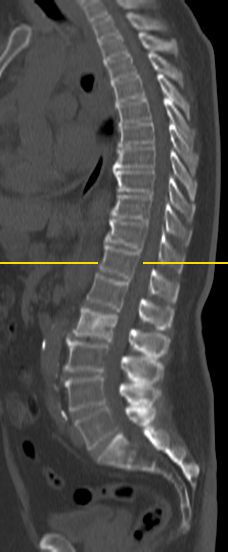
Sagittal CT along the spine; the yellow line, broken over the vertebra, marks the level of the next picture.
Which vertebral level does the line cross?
The line runs through the body of T12.
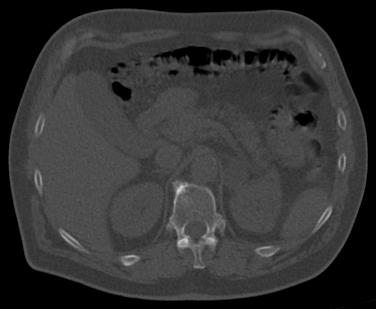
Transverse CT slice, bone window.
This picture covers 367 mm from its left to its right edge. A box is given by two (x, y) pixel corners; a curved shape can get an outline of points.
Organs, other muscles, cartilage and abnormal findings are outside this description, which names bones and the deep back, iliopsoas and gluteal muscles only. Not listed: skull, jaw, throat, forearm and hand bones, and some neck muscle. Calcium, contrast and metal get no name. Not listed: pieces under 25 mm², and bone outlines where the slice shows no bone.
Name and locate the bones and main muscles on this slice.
[{"structure": "part of T11", "location": "outline (185, 241) (190, 241) (192, 244) (210, 241) (211, 246) (205, 245) (200, 250) (200, 260) (204, 264) (204, 268) (195, 268) (195, 255) (190, 248) (187, 246) (180, 248) (180, 244)"}, {"structure": "T12 vertebra", "location": "(169, 183)-(219, 249)"}, {"structure": "left 8th rib", "location": "(337, 108)-(346, 129)"}, {"structure": "left 9th rib", "location": "(339, 153)-(344, 170)"}, {"structure": "left 10th rib", "location": "(313, 205)-(332, 230)"}, {"structure": "left 11th rib", "location": "(255, 245)-(280, 255)"}, {"structure": "left 12th rib", "location": "(218, 222)-(224, 231)"}, {"structure": "right 8th rib", "location": "(36, 113)-(44, 135)"}, {"structure": "right 9th rib", "location": "(34, 168)-(41, 192)"}, {"structure": "right 10th rib", "location": "(59, 228)-(86, 250)"}, {"structure": "right 11th rib", "location": "(119, 255)-(139, 264)"}, {"structure": "left deep back muscles", "location": "(205, 244)-(255, 275)"}, {"structure": "right deep back muscles", "location": "(134, 245)-(190, 278)"}]